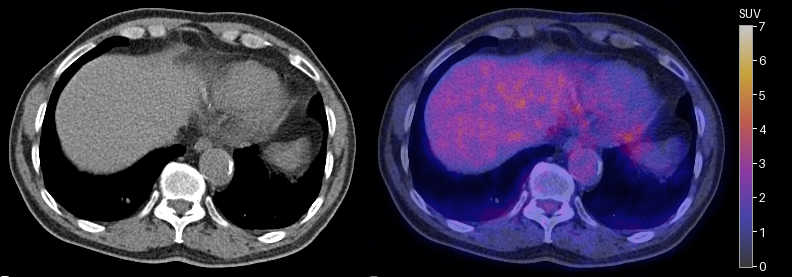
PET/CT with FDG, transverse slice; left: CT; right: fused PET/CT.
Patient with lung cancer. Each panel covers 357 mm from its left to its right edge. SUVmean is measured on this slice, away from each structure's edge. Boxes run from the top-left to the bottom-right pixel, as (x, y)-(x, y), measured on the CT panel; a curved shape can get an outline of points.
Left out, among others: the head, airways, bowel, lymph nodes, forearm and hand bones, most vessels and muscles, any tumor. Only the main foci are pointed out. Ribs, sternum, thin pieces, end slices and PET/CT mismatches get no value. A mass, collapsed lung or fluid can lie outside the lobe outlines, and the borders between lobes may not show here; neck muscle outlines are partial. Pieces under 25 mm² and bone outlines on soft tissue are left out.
Lower chest and upper abdomen.
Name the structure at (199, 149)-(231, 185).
Aorta, mean SUV 2.1.
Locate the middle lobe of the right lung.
Outline (112, 37) (127, 38) (127, 43) (111, 46) (85, 62) (77, 60).
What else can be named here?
Liver: (55, 55)-(199, 171); mean SUV 2.6
Vertebrae (parts of two levels): outline (171, 163) (185, 164) (201, 175) (204, 187) (196, 202) (202, 211) (186, 213) (194, 207) (196, 201) (182, 197) (188, 195) (190, 198) (195, 195) (200, 188) (199, 180) (188, 171) (179, 168) (163, 174) (166, 166) and (156, 200)-(171, 211) and outline (154, 212) (171, 214) (179, 218) (202, 212) (204, 216) (188, 222) (182, 228) (179, 238) (181, 240) (177, 240) (176, 228)
Spleen: (279, 143)-(302, 168)
Right paraspinal muscles: (109, 220)-(171, 245); mean SUV 1.1
Right ribs: (55, 47)-(87, 74) and (35, 104)-(45, 130) and (32, 148)-(39, 173) and (42, 191)-(61, 214) and (142, 192)-(158, 214) and (79, 221)-(104, 231)
Left paraspinal muscles: (185, 225)-(245, 253); mean SUV 1.2
Right ventricle: (205, 63)-(276, 108); mean SUV 1.8
Left ribs: (291, 57)-(319, 80) and (326, 109)-(335, 136) and (325, 154)-(332, 177) and (300, 198)-(321, 224) and (205, 198)-(225, 224) and (259, 232)-(284, 242)
IVC: (152, 126)-(176, 145); mean SUV 2.2
Heart muscle: (242, 86)-(288, 131)
Upper lobe of the left lung: (309, 95)-(327, 127)
Lower lobe of the left lung: (214, 141)-(325, 228); mean SUV 0.8
Lower lobe of the right lung: outline (75, 61) (82, 63) (59, 92) (53, 111) (54, 134) (62, 157) (72, 168) (91, 175) (118, 174) (156, 149) (171, 148) (176, 144) (184, 149) (182, 154) (162, 166) (145, 199) (121, 219) (91, 220) (75, 216) (46, 188) (40, 163) (43, 120) (55, 84); mean SUV 0.9